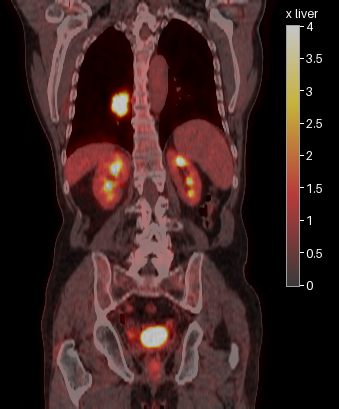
FDG PET/CT, coronal view; PET fused with CT.
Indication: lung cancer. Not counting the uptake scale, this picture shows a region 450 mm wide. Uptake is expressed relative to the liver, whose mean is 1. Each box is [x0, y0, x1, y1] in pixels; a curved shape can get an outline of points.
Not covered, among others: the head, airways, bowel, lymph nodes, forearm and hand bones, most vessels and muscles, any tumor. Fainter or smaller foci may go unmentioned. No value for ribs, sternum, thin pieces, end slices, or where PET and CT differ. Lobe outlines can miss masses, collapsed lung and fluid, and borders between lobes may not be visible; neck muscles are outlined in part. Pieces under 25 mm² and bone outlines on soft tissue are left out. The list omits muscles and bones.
The plane lies in the back part of the trunk.
Urinary bladder at [152, 331, 164, 339]. Left kidney, [167, 150, 200, 205], mean uptake 1.3 times the liver's. The right kidney is at [93, 153, 129, 208], mean uptake 1.7 times the liver's. Liver [67, 144, 114, 186]: here 1.0 times the whole liver's mean. Left lower lobe, [158, 44, 221, 149], mean uptake 0.3 times the liver's. The right lower lobe is at [67, 69, 132, 155], mean uptake 0.3 times the liver's. Left upper lobe, [160, 19, 213, 74], mean uptake 0.2 times the liver's. Right upper lobe [78, 28, 132, 83]: mean uptake 0.2 times the liver's. The spleen is at [173, 119, 232, 189], mean uptake 0.8 times the liver's. Aorta [150, 53, 167, 111]: mean uptake 0.7 times the liver's.
On PET there is increased uptake at [140, 325, 167, 346], in or next to the urinary bladder (peak above 4 times the liver's mean, the top of the scale). Increased uptake in or close to the left kidney lies at [173, 156, 188, 164], [186, 178, 192, 186] and [187, 190, 194, 196]; brightest of these: peak above 4 times the liver's mean, the top of the scale. Increased uptake in or close to the right kidney lies at [102, 178, 115, 199] and [109, 156, 122, 177]; brightest of these: peak above 4 times the liver's mean, the top of the scale.
There is a focus of increased uptake in the right lung field, in or next to the right lower lobe (peak above 4 times the liver's mean, the top of the scale), at [110, 91, 131, 118].